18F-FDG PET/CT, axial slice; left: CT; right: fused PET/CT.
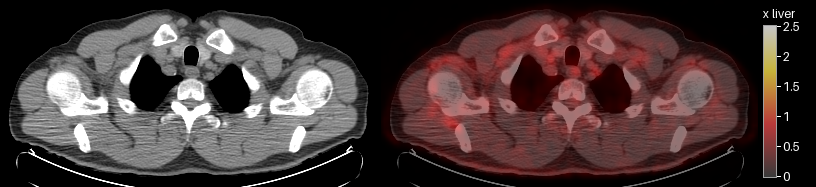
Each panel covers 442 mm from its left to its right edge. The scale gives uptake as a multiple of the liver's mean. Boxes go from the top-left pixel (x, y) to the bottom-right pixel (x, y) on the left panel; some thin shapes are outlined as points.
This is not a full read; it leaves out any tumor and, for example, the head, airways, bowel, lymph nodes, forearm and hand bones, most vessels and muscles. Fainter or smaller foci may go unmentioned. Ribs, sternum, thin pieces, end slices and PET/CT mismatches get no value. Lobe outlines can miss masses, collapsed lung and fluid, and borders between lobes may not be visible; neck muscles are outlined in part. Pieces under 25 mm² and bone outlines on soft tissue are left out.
Lower neck and top of the chest.
Anatomy and uptake:
- Left upper lobe: (210, 64) to (248, 112); mean uptake 0.2 times the liver's
- Right upper lobe: (130, 57) to (180, 110); mean uptake 0.2 times the liver's
- Left thyroid lobe: (196, 43) to (210, 63)
- Right thyroid lobe: (171, 40) to (189, 57)
- Left deep back muscles: (193, 118) to (215, 146); mean uptake 0.3 times the liver's
- Right deep back muscles: (159, 116) to (184, 145); mean uptake 0.3 times the liver's
- Left clavicle: (207, 30) to (235, 52); mean uptake 0.4 times the liver's
- Right clavicle: (153, 25) to (176, 45); mean uptake 0.4 times the liver's
- Left humerus: (296, 70) to (331, 111); mean uptake 0.1 times the liver's
- Right humerus: (47, 71) to (82, 107); mean uptake 0.3 times the liver's
- Left scapula: (269, 94) to (313, 116) and (290, 125) to (305, 151); mean uptake 0.3 times the liver's
- Right scapula: (60, 94) to (107, 117) and (74, 122) to (89, 150); mean uptake 0.4 times the liver's
- Vertebrae (parts of two levels): (178, 80) to (203, 99) and outline (174, 103) (189, 112) (197, 108) (204, 109) (207, 107) (208, 109) (205, 113) (199, 114) (188, 129) (183, 117) (172, 108) and (199, 105) to (206, 108) and (161, 114) to (171, 120) and (208, 116) to (219, 126); mean uptake 0.5 times the liver's
- Right ribs: (120, 57) to (139, 84) and (121, 100) to (135, 113)
- Left ribs: (243, 69) to (258, 90) and (244, 105) to (259, 117)